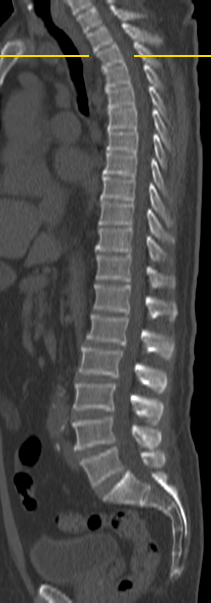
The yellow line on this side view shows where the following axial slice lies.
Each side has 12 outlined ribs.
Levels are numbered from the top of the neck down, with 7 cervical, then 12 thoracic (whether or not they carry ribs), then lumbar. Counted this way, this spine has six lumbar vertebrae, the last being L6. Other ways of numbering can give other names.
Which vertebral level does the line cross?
The slice is at T3.
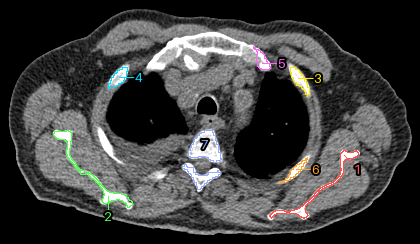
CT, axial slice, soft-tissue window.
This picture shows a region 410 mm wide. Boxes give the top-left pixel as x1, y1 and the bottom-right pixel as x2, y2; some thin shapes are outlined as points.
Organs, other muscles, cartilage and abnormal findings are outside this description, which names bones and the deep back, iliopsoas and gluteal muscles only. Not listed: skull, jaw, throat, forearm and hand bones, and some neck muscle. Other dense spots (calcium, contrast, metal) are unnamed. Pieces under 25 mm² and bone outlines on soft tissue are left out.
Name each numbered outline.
1: left scapula
2: right scapula
3: left 2nd rib
4: right 2nd rib
5: left 1st rib
6: left 3rd rib
7: T3 vertebra
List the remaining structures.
Right 1st rib: x1=147 y1=43 x2=172 y2=69
Right 3rd rib: x1=99 y1=130 x2=121 y2=162
Right 4th rib: x1=158 y1=171 x2=164 y2=177
Sternum: x1=183 y1=31 x2=243 y2=56
Right clavicle: x1=183 y1=54 x2=197 y2=68
Left deep back muscles: x1=205 y1=180 x2=238 y2=203
Right deep back muscles: x1=161 y1=174 x2=193 y2=200